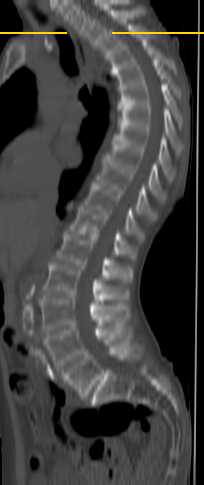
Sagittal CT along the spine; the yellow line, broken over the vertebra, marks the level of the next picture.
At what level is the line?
The line crosses the T2 vertebral body.
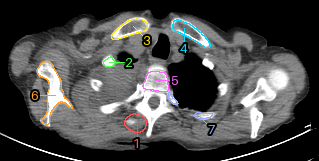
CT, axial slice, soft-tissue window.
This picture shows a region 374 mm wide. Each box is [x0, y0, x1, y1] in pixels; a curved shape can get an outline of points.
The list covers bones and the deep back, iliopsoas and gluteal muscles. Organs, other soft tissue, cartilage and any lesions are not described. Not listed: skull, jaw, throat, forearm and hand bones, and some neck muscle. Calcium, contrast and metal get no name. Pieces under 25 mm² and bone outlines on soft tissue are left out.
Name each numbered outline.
1: right deep back muscles
2: right 1st rib
3: right clavicle
4: left clavicle
5: T2 vertebra
6: right scapula
7: left 3rd rib
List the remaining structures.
Part of T1: [150, 66, 161, 68]
Part of T3: outline 145,92 151,94 146,103 152,111 160,104 160,94 164,95 175,111 161,113 154,120 148,136 146,133 149,121 136,108
Left 1st rib: [202, 60, 212, 69]
Left 2nd rib: [218, 85, 225, 95]
Right 2nd rib: [92, 80, 101, 90]
Right 3rd rib: outline 138,87 141,88 141,96 132,98 123,106 119,106 111,112 101,110 102,106 117,103 134,94 138,90
Left humerus: [262, 67, 289, 95]
Left scapula: outline 260,78 274,97 256,104 262,121 256,135 252,136 250,109 239,100 254,90
Left deep back muscles: [155, 114, 178, 132]